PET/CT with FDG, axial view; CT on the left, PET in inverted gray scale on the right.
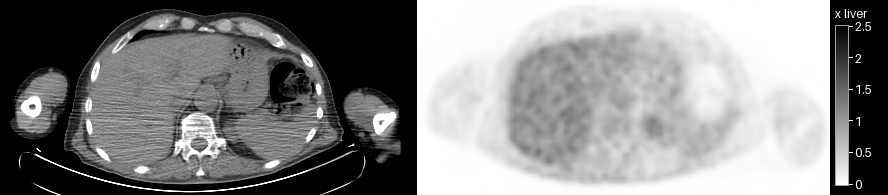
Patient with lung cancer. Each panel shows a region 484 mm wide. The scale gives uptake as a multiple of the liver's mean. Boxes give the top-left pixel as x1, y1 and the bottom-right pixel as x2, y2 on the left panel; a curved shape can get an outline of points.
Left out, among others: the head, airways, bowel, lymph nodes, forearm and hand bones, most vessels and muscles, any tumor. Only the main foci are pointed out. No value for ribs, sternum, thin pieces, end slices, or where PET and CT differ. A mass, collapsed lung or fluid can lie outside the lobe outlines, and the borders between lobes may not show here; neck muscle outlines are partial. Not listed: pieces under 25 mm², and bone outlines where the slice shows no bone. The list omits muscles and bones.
Abdominal level.
| Structure | Location | Uptake |
|---|---|---|
| liver | x1=93 y1=34 x2=229 y2=163 | mean uptake on this slice 1.0 times the whole liver's mean |
| middle lobe of the right lung | x1=135 y1=32 x2=145 y2=37 | - |
| spleen | x1=235 y1=107 x2=311 y2=159 | about 0.7 x liver |
| stomach with its contents | x1=226 y1=43 x2=268 y2=112 | about 0.7 x liver |
| aorta | x1=195 y1=87 x2=217 y2=110 | about 0.9 x liver |
| IVC | x1=175 y1=98 x2=182 y2=105 | - |